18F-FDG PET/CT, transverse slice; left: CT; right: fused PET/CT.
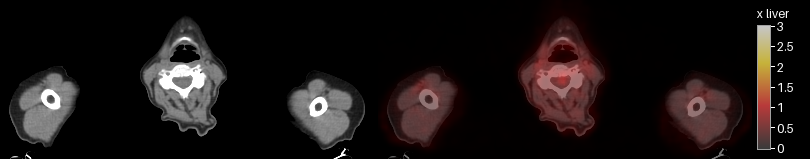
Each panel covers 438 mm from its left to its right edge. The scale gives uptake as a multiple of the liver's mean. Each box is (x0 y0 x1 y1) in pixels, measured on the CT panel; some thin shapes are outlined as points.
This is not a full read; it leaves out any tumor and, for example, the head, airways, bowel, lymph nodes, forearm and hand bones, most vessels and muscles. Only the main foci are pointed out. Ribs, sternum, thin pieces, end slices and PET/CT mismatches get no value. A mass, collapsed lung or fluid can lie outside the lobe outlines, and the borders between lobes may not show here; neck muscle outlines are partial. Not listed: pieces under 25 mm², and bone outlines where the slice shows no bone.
Level of the middle cervical spine.
On this slice:
Left humerus: (310 97 326 116); mean uptake 0.3 times the liver's
Right humerus: (42 89 59 108); mean uptake 0.2 times the liver's
Cervical vertebra: (160 65 204 97)